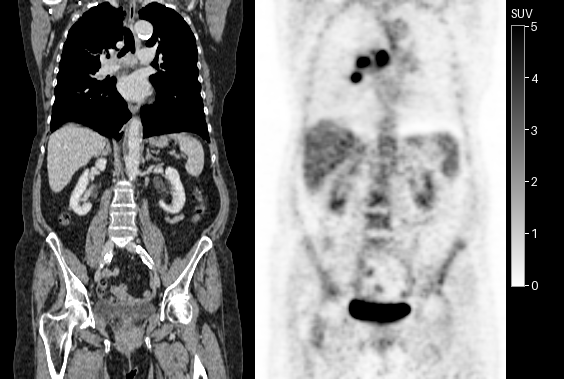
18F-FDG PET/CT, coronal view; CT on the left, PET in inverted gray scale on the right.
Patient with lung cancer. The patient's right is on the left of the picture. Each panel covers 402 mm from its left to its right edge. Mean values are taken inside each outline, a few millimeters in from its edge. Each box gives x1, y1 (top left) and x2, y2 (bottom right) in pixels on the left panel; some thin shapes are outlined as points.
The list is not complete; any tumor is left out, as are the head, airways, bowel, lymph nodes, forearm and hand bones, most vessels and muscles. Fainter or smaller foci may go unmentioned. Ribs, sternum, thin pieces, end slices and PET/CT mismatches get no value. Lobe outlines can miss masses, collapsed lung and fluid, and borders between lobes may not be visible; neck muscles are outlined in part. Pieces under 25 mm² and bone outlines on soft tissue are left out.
The plane lies in the middle of the trunk.
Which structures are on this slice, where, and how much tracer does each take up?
The left adrenal gland is at x1=145 y1=148 x2=157 y2=158. The right adrenal gland is at x1=101 y1=141 x2=110 y2=155. The urinary bladder is at x1=94 y1=300 x2=154 y2=318, peak over SUV 5, where the scale ends. Left kidney x1=159 y1=165 x2=184 y2=213: SUVmean about 2.2, below the liver. The right kidney is at x1=68 y1=169 x2=91 y2=215 and x1=94 y1=158 x2=106 y2=172, SUVmean about 2.4, similar to the liver. Liver, x1=47 y1=124 x2=106 y2=190, SUVmean about 2.8. The left lower lobe is at x1=141 y1=81 x2=209 y2=140, SUVmean about 0.3, well below the liver. The right lower lobe is at x1=51 y1=81 x2=130 y2=138, SUVmean about 0.7, well below the liver. Right middle lobe, x1=57 y1=69 x2=97 y2=83, SUVmean about 0.7, well below the liver. The left upper lobe is at x1=138 y1=2 x2=199 y2=89, SUVmean about 0.5, well below the liver. The right upper lobe is at x1=59 y1=2 x2=124 y2=70, SUVmean about 0.5, well below the liver. Spleen, x1=168 y1=133 x2=203 y2=175, SUVmean about 2.5, similar to the liver. Stomach, x1=149 y1=137 x2=167 y2=145, SUVmean about 2.4, similar to the liver. Left atrium, x1=117 y1=73 x2=147 y2=98, SUVmean about 1.7, below the liver. Aorta, x1=124 y1=116 x2=140 y2=177 and x1=134 y1=21 x2=152 y2=35, SUVmean about 2.2, below the liver. Left iliac artery x1=136 y1=246 x2=153 y2=267: SUVmean about 1.4, below the liver. Right iliac artery: x1=103 y1=253 x2=110 y2=264. Left iliac vein: x1=126 y1=242 x2=135 y2=252. Left external iliac vein: x1=152 y1=274 x2=159 y2=286. Right iliac vein, outline 107,240 111,240 112,247 109,252 107,252 104,255 102,264 98,265 100,270 99,277 97,280 94,280 94,272 98,267 98,261 101,256 101,251, SUVmean about 1.7, below the liver. The portal and splenic vein is at x1=171 y1=150 x2=174 y2=153. Pulmonary artery x1=138 y1=49 x2=152 y2=59 and x1=103 y1=66 x2=118 y2=74: SUVmean about 1.8, below the liver. Left gluteus medius, x1=205 y1=250 x2=218 y2=299, SUVmean about 0.8. The right gluteus medius is at x1=33 y1=246 x2=54 y2=316, SUVmean about 0.8. The left gluteus minimus is at x1=192 y1=259 x2=205 y2=305, SUVmean about 0.8. Right gluteus minimus x1=48 y1=263 x2=65 y2=312: SUVmean about 0.8. The left iliopsoas is at outline 143,201 149,219 156,225 162,236 168,266 176,257 184,255 196,240 196,247 189,262 168,284 164,284 161,279 143,241 143,231 141,230 and x1=185 y1=332 x2=194 y2=346, SUVmean about 1.0. Right psoas, x1=86 y1=189 x2=109 y2=265, SUVmean about 0.9. Right iliopsoas x1=62 y1=246 x2=86 y2=280: SUVmean about 0.9. The left ilium and acetabulum are at outline 202,235 208,236 211,247 202,252 196,261 187,283 188,297 187,299 172,301 168,307 164,308 163,318 160,320 164,293 190,262, SUVmean about 2.0. Left inferior pubic (ischiopubic) ramus at x1=145 y1=336 x2=149 y2=348. Right ilium and acetabulum, outline 51,231 59,242 65,264 81,281 85,289 93,317 93,327 90,325 84,327 82,325 84,313 81,310 76,307 66,307 65,305 65,274 51,244 47,241 47,236, SUVmean about 1.8. Right inferior pubic (ischiopubic) ramus: x1=104 y1=340 x2=109 y2=352. Left femur x1=168 y1=300 x2=191 y2=324 and x1=193 y1=355 x2=206 y2=378: SUVmean about 0.7. The right femur is at x1=40 y1=306 x2=86 y2=378, SUVmean about 1.2. The right humerus is at x1=42 y1=0 x2=61 y2=5. Vertebrae (parts of four levels) x1=117 y1=180 x2=129 y2=183 and x1=110 y1=189 x2=135 y2=205 and x1=108 y1=212 x2=135 y2=230 and x1=111 y1=236 x2=132 y2=247: SUVmean about 3.2. Right ribs: x1=87 y1=2 x2=96 y2=7 and x1=72 y1=15 x2=78 y2=20 and x1=65 y1=30 x2=66 y2=37 and x1=60 y1=43 x2=62 y2=48 and x1=57 y1=54 x2=59 y2=61 and x1=54 y1=68 x2=57 y2=72 and x1=52 y1=79 x2=56 y2=85 and x1=51 y1=96 x2=53 y2=104 and x1=48 y1=116 x2=50 y2=123 and x1=41 y1=144 x2=43 y2=151. Left ribs: x1=166 y1=4 x2=174 y2=8 and x1=183 y1=17 x2=189 y2=23 and x1=194 y1=34 x2=196 y2=38 and x1=197 y1=47 x2=199 y2=53 and x1=197 y1=62 x2=199 y2=68 and x1=197 y1=77 x2=201 y2=82 and x1=200 y1=92 x2=204 y2=98 and x1=203 y1=107 x2=207 y2=113 and x1=207 y1=124 x2=210 y2=130 and x1=212 y1=154 x2=213 y2=160.
On PET there is increased uptake at x1=80 y1=203 x2=84 y2=204, in or next to the right kidney (peak SUV 4.2 in this picture).
Focal uptake in the right lung field, in or next to the right lower lobe, at x1=96 y1=71 x2=106 y2=82: peak over SUV 5, where the scale ends. Focal uptake in the chest, near the midline, at x1=118 y1=51 x2=134 y2=67: peak over SUV 5, where the scale ends. Focal uptake in the chest, right of the midline, next to the pulmonary artery and the right upper lobe, at x1=101 y1=56 x2=115 y2=67: peak over SUV 5, where the scale ends.